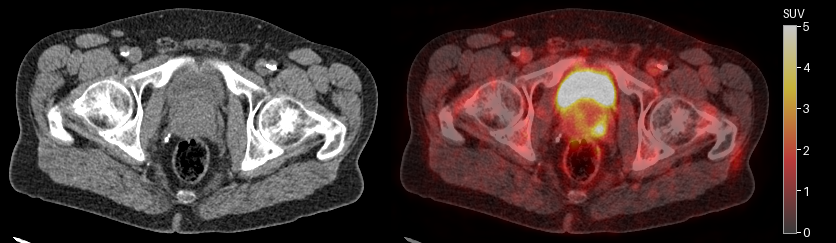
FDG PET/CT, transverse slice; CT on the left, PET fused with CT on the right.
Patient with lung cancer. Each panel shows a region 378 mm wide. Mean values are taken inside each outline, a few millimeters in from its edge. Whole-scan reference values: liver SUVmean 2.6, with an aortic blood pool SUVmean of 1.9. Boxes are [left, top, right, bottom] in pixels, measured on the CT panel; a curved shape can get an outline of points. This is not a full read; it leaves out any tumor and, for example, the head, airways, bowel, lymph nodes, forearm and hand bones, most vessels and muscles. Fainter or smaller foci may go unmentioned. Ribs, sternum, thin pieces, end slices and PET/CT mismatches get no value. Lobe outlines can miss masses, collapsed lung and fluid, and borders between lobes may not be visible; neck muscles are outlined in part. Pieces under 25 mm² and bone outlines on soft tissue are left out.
Pelvis.
Outlined structures:
- Bladder: [165, 66, 224, 105]; peak above the display maximum of SUV 5
- Left femoral artery: [267, 60, 275, 70]
- Right femoral artery: [119, 46, 129, 56]
- Left femoral vein: [255, 60, 268, 74]
- Right femoral vein: [129, 48, 142, 62]
- Left gluteus maximus: [203, 161, 334, 216]; mean SUV 0.5
- Right gluteus maximus: [39, 141, 162, 213]; mean SUV 0.6
- Right gluteus medius: [33, 91, 48, 127]
- Left iliopsoas muscle: [276, 66, 315, 102]; mean SUV 0.7
- Right iliopsoas muscle: [84, 49, 117, 71]; mean SUV 0.6
- Left acetabulum, superior pubic ramus and ischium: outline 209,60 223,61 236,74 265,89 268,97 258,104 252,122 255,128 262,129 277,143 282,153 252,170 241,168 247,148 249,101 227,87 221,74 207,63; mean SUV 1.2
- Right pelvic bone: outline 176,57 194,60 192,65 186,63 178,68 165,85 150,87 142,95 143,113 138,140 143,159 135,159 104,139 99,131 123,123 130,112 135,113 138,104 132,89 124,82 127,77 157,68; mean SUV 1.2
- Coccyx or lowest sacrum: [176, 191, 194, 202]
- Left femur: [259, 96, 345, 158]; mean SUV 0.7
- Right femur: [71, 79, 131, 131] and [49, 107, 70, 140]; mean SUV 0.8
There is also increased uptake at [203, 124, 212, 133] (peak above the display maximum of SUV 5), outside the named organs.